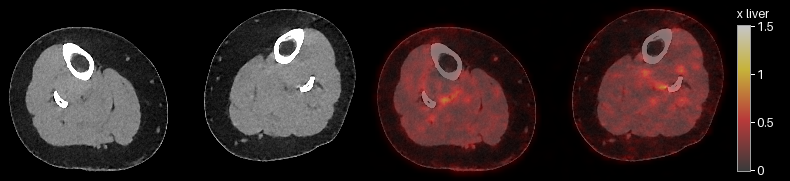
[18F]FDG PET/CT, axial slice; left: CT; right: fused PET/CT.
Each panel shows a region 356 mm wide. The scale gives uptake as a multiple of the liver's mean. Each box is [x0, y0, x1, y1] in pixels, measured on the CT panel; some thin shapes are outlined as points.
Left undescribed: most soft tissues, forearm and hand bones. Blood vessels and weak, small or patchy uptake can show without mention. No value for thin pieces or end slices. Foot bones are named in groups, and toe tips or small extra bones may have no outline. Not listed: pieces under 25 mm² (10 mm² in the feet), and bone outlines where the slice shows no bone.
Lower legs.
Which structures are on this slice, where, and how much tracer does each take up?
Left fibula: [301, 76, 313, 92]. Right fibula at [53, 92, 68, 108]. Left tibia [275, 27, 304, 63]: mean uptake 0.1 times the liver's. Right tibia [63, 42, 94, 80]: mean uptake 0.1 times the liver's.